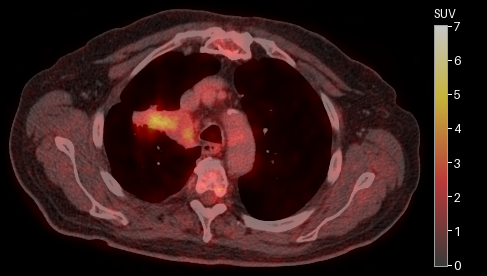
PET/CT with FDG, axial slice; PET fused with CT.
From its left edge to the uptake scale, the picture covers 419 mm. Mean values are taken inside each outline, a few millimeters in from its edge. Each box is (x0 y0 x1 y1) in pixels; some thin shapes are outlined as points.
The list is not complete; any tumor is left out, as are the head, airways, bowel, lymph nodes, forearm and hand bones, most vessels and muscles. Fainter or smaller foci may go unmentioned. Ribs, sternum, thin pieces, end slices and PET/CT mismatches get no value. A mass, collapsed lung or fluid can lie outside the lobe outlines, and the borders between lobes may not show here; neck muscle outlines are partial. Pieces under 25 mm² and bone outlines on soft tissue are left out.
Thoracic level.
| Structure | Location | Uptake |
|---|---|---|
| left lower lobe | (239 179 306 219) | SUVmean 0.4 |
| left upper lobe | (236 60 330 199) | SUVmean 0.4 |
| right upper lobe | (104 54 218 201) | SUVmean 0.5 |
| aorta | (225 117 253 173) | SUVmean 1.8 |
| left deep back muscles | (213 216 243 239) | SUVmean 1.1 |
| right deep back muscles | (165 208 200 235) | SUVmean 1.0 |
| left scapula | outline 366,172 374,176 370,185 359,189 338,215 318,229 313,239 298,240 343,208 357,180 | SUVmean 0.9 |
| right scapula | outline 56,137 71,142 76,172 86,191 104,207 120,212 126,219 125,223 90,212 92,202 76,180 70,157 57,147 | SUVmean 1.0 |
| sternum | (201 28 252 59) | - |
| vertebra | (196 162 227 196) and outline 191,202 200,203 204,208 226,206 223,212 210,220 210,238 207,241 204,239 204,226 198,213 191,207 | SUVmean 2.1 |
| right ribs | (131 40 173 75) and (93 116 103 145) and (102 172 123 196) | - |
| left ribs | (264 40 295 65) and (322 94 338 128) and (328 151 340 182) and (243 211 312 230) | - |
There is a focus of increased uptake in the chest, right of the midline, next to the right upper lobe (peak SUV 4.6 in this picture), at (148 114 175 129). Focal uptake in the chest, right of the midline, at (184 130 191 137): peak SUV 3.7 in this picture.